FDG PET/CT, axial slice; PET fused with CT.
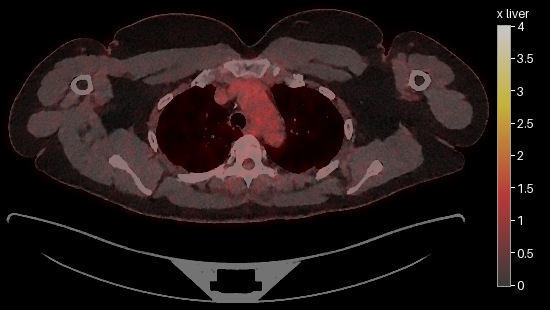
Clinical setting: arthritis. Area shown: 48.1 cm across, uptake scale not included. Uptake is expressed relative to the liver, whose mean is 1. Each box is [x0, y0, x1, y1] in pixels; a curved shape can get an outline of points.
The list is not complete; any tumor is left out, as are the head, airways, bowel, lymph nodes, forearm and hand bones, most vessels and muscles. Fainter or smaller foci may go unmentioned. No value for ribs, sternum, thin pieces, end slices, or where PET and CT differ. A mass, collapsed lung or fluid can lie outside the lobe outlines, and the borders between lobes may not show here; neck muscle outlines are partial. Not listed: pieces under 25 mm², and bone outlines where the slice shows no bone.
Chest.
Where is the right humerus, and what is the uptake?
At [70, 75, 91, 94]; mean uptake 0.2 times the liver's.
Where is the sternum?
At [225, 59, 271, 76].
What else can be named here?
Left ribs: [289, 74, 303, 87] and [320, 87, 334, 98] and [345, 119, 351, 138] and [315, 161, 337, 178]
Right scapula: outline 112,156 119,156 125,162 149,194 139,191 133,179 126,172 118,171 110,166 109,161
Right deep back muscles: [212, 176, 243, 196]; mean uptake 0.5 times the liver's
Aorta: [239, 87, 284, 146]; mean uptake 0.9 times the liver's
Vertebrae (parts of two levels): [235, 134, 259, 147] and outline 240,148 259,148 260,163 276,171 276,175 258,173 248,186 239,173 220,178 221,170 235,163
Left scapula: [350, 161, 381, 192]
Left humerus: [410, 70, 432, 89]; mean uptake 0.2 times the liver's
Left deep back muscles: [252, 176, 287, 196]; mean uptake 0.4 times the liver's
Right upper lobe: [155, 84, 241, 174]; mean uptake 0.3 times the liver's
Left upper lobe: [268, 84, 344, 168]; mean uptake 0.2 times the liver's
Right ribs: [191, 70, 208, 87] and [158, 94, 171, 109] and [149, 133, 156, 152] and [230, 151, 233, 160] and outline 221,165 223,169 220,172 199,181 183,181 175,175 207,173
Left lower lobe: [285, 130, 344, 172]; mean uptake 0.2 times the liver's